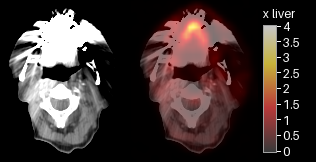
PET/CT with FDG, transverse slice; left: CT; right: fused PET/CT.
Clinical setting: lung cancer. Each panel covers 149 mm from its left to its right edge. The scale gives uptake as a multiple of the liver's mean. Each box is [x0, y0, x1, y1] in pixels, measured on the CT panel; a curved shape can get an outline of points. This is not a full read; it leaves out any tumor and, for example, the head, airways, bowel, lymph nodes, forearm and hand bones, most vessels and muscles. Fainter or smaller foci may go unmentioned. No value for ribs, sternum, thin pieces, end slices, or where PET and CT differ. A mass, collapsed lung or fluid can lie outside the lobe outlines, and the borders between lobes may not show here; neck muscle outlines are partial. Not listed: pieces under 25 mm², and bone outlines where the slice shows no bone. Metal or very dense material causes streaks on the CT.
Level of the upper cervical spine.
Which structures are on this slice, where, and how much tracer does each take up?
The cervical vertebra is at [41, 85, 79, 127], mean uptake 0.4 times the liver's.
Focal uptake at the level of the upper neck, over 4 cm in front of the spine, near the midline, at [51, 21, 74, 43]: peak uptake 3.1 times the liver's mean.